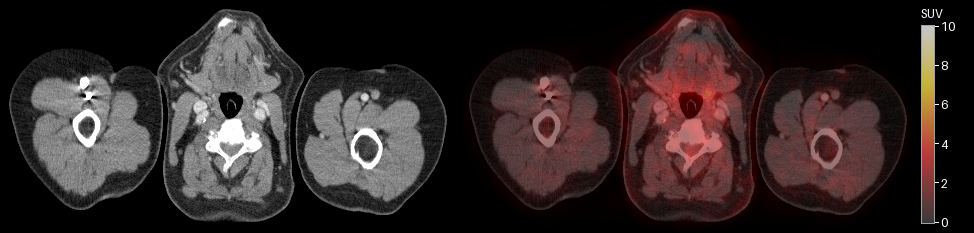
[18F]FDG PET/CT, axial slice; left: CT; right: fused PET/CT.
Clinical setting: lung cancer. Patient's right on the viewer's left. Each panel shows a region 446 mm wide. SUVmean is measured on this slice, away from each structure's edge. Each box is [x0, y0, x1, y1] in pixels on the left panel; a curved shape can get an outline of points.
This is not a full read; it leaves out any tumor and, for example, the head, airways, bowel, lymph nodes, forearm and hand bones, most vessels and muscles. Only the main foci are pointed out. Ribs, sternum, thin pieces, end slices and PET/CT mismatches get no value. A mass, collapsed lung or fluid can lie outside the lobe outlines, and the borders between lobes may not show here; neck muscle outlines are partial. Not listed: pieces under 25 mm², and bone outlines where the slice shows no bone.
The slice passes through the middle of the neck.
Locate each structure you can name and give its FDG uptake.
| Structure | Location | Uptake |
|---|---|---|
| left humerus | [351, 128, 382, 169] | SUVmean 1.2 |
| right humerus | [73, 109, 99, 147] | SUVmean 1.3 |
| cervical vertebra | outline 231,120 241,122 242,136 246,140 251,139 252,132 258,134 256,139 261,147 239,154 225,171 225,157 206,150 206,143 211,131 212,138 218,137 217,132 223,123 | SUVmean 2.3 |